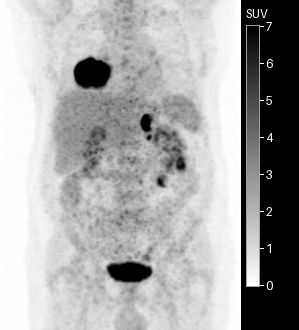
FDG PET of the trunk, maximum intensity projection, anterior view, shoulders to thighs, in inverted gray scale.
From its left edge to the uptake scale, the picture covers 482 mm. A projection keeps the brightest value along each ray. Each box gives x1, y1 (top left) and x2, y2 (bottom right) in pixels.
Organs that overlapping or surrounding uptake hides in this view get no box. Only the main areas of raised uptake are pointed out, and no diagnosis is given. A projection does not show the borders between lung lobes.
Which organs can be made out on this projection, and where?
| Structure | Location | Uptake |
|---|---|---|
| liver | x1=52 y1=85 x2=155 y2=180 | projected value about SUV 2.9 |
| spleen | x1=155 y1=92 x2=204 y2=137 | projected value about SUV 2.5 |
| left kidney | x1=144 y1=119 x2=189 y2=179 | peak above SUV 7, the top of the scale |
| right kidney | x1=75 y1=120 x2=112 y2=179 | peak SUV 5.5 in this picture |
| urinary bladder | x1=105 y1=259 x2=152 y2=284 | peak above SUV 7, the top of the scale |
An area of increased uptake lies in the chest, right of the midline, covering x1=72 y1=55 x2=113 y2=91; peak above SUV 7, the top of the scale. A focus of increased uptake lies over the left adrenal gland, at x1=145 y1=134 x2=151 y2=141; peak above SUV 7, the top of the scale. Focal uptake in the chest, near the midline, at x1=119 y1=58 x2=129 y2=66: peak SUV 3.7 in this picture.
Further increased uptake at x1=174 y1=148 x2=185 y2=171 and x1=155 y1=175 x2=165 y2=188 (brightest of these: peak above SUV 7, the top of the scale) lies outside the named organs, though on this projection it may overlap them. There is also increased uptake at x1=82 y1=167 x2=88 y2=173 on this projection (peak SUV 4.8 in this picture).